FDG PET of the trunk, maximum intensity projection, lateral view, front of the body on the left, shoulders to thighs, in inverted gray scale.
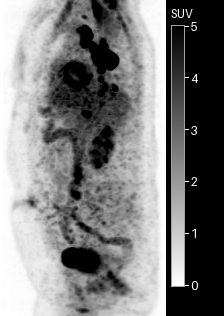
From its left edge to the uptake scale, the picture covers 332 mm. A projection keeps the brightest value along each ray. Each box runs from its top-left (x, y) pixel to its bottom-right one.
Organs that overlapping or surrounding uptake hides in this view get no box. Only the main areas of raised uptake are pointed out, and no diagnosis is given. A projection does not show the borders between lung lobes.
From top to bottom:
Heart: (42, 51) to (102, 93); peak above SUV 5, the top of the scale
Urinary bladder: (60, 246) to (102, 276); peak above SUV 5, the top of the scale
Kidney region: (82, 116) to (117, 174); peak above SUV 5, the top of the scale
Increased uptake at the level of the chest covers (75, 24) to (118, 74) (peak above SUV 5, the top of the scale). There is a focus of increased uptake at the level of the chest (peak above SUV 5, the top of the scale), at (97, 81) to (108, 96). There is a focus of increased uptake at the level of the chest (peak above SUV 5, the top of the scale), at (111, 84) to (117, 91). Focal uptake at the level of the chest, at (90, 0) to (102, 25): peak above SUV 5, the top of the scale. A focus of increased uptake lies at the level of the lower chest or upper abdomen, at (99, 75) to (103, 82); peak above SUV 5, the top of the scale. Focal uptake at the level of the lower neck, at (109, 0) to (117, 10): peak above SUV 5, the top of the scale.
Further increased uptake at (72, 162) to (82, 184) and (70, 189) to (80, 199) (highest among them: peak above SUV 5, the top of the scale) lies outside the named organs, though on this projection it may overlap them. There is also increased uptake at (80, 109) to (92, 118) on this projection (peak above SUV 5, the top of the scale).